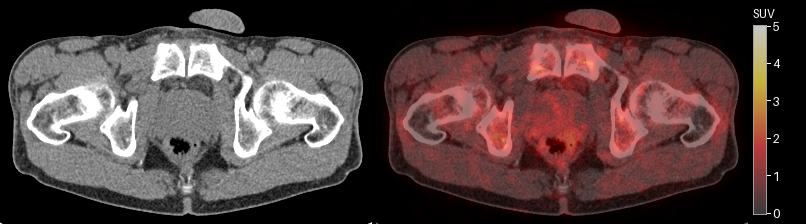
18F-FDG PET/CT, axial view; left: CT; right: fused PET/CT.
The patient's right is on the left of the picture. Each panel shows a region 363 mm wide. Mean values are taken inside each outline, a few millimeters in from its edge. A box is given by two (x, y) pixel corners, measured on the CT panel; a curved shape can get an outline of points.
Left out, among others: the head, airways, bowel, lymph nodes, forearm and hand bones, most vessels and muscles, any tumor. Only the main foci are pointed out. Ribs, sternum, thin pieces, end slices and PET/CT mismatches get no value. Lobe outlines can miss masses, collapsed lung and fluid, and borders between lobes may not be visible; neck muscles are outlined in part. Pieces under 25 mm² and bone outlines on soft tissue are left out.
Pelvic level.
The left femoral artery is at (254, 47)-(262, 59). The right femoral artery is at (106, 47)-(114, 56). The left femoral vein is at (248, 50)-(253, 57). Left gluteus maximus (203, 146)-(342, 199): SUVmean 0.7. Right gluteus maximus, (31, 146)-(167, 197), SUVmean 0.6. The left iliopsoas is at (265, 50)-(302, 80), SUVmean 0.8. The right iliopsoas is at (66, 52)-(105, 76), SUVmean 0.9. Left acetabulum and ischium, (234, 77)-(271, 157), SUVmean 1.5. The left pubic bone is at (188, 44)-(228, 80), SUVmean 1.5. Right ischium, (100, 100)-(136, 156), SUVmean 1.6. Right pubic bone, (151, 43)-(184, 80), SUVmean 1.5. The coccyx or lowest sacrum is at (183, 181)-(190, 191). Left femur, (253, 79)-(343, 146), SUVmean 0.8. The right femur is at (27, 81)-(115, 144), SUVmean 0.8.